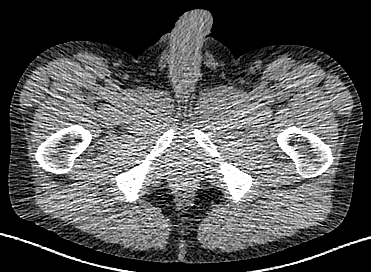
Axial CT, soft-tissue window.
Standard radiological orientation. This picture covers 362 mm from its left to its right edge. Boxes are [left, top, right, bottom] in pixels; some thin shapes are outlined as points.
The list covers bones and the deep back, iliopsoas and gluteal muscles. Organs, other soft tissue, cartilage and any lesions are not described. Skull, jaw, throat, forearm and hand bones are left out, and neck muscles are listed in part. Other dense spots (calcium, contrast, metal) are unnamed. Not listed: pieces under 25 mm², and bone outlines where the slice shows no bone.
Pelvis.
| Structure | Location |
|---|---|
| left ischiopubic ramus and ischium | outline 191,128 207,134 222,161 252,178 249,190 238,201 231,197 222,180 224,176 197,144 |
| right ischiopubic ramus and ischium | outline 170,128 173,136 169,146 150,162 138,195 135,200 128,201 117,187 116,176 141,164 157,139 |
| left femur | [277, 126, 332, 177] |
| right femur | [35, 124, 91, 173] |
| left gluteus maximus | [200, 182, 329, 249] |
| right gluteus maximus | [36, 178, 167, 247] |
| left iliopsoas muscle | [279, 110, 289, 123] |